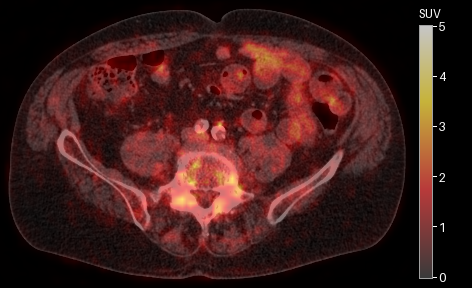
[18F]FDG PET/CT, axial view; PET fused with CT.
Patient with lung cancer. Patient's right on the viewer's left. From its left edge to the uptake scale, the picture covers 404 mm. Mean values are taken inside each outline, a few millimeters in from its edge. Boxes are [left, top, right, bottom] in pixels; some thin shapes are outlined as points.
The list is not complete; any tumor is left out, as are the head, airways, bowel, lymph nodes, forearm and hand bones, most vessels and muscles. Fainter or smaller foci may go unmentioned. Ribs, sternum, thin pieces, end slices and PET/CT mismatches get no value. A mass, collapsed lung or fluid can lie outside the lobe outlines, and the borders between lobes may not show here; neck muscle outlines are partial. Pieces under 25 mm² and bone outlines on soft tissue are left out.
The slice passes through the pelvis.
Left common iliac artery at [212, 126, 225, 140]. The right common iliac artery is at [194, 120, 206, 133]. Left common iliac vein at [197, 134, 208, 142]. The right common iliac vein is at [183, 129, 196, 142]. The left paraspinal muscles are at [212, 215, 265, 253], mean SUV 0.8. Right paraspinal muscles [154, 209, 197, 253]: mean SUV 0.7. The left gluteus medius is at [297, 195, 320, 211]. Right gluteus medius outline 63,161 113,189 122,198 128,217 121,219 84,197 63,173: mean SUV 0.5. Left psoas muscle [243, 135, 288, 179]: mean SUV 1.1. The right psoas muscle is at [123, 134, 173, 173], mean SUV 1.0. Right iliacus muscle: [100, 164, 128, 180]. The left iliac bone is at outline 338,150 342,150 342,157 333,176 300,197 279,222 269,223 266,217 272,201 313,177, mean SUV 1.0. Right iliac bone, outline 63,129 68,129 76,137 86,157 104,174 142,192 146,213 150,215 145,230 135,223 131,210 116,188 61,154 57,140, mean SUV 1.1. The sacrum is at [151, 192, 160, 202]. Vertebra [160, 152, 253, 234]: mean SUV 2.0.